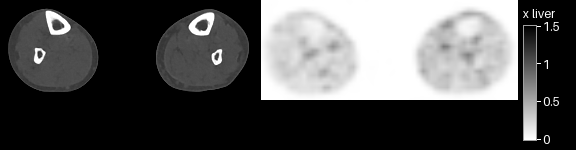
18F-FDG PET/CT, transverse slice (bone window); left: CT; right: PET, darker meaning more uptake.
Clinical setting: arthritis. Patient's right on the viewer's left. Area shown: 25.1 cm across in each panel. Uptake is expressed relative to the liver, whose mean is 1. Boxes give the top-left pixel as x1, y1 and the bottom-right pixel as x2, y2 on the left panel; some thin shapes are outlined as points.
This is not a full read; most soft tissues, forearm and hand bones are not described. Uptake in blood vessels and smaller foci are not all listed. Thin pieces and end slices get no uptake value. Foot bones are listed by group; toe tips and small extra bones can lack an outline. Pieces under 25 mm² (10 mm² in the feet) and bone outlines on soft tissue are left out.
The slice passes through the lower legs.
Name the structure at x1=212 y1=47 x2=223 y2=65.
Left fibula.
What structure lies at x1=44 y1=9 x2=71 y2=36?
Right tibia, mean uptake 0.1 times the liver's.
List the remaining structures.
Right fibula: x1=33 y1=47 x2=45 y2=63
Left tibia: x1=188 y1=11 x2=215 y2=36; mean uptake 0.2 times the liver's